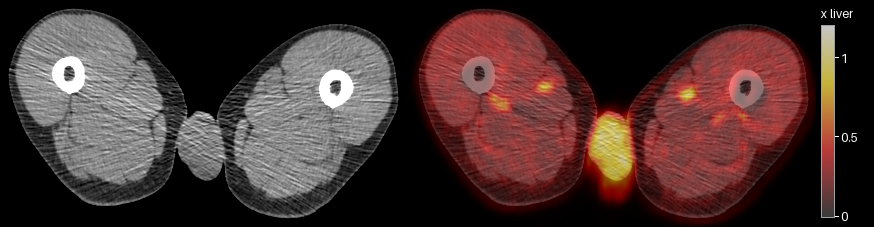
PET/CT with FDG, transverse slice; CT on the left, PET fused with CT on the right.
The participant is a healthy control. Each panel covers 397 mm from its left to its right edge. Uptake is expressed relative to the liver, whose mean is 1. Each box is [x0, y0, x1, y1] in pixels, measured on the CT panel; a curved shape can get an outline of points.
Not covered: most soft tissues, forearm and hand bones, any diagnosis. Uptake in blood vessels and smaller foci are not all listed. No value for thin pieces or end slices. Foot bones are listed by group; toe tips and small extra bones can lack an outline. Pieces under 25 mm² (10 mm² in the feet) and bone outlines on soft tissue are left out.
The slice passes through the thighs.
Left femur [319, 69, 352, 107]: about 0.1 x liver. Right femur, [52, 56, 84, 93], about 0.1 x liver.